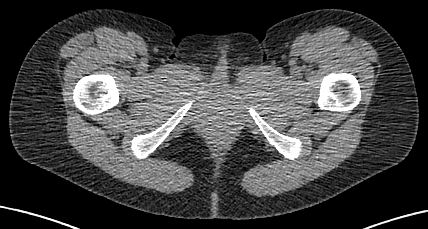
Transverse CT slice, soft-tissue window.
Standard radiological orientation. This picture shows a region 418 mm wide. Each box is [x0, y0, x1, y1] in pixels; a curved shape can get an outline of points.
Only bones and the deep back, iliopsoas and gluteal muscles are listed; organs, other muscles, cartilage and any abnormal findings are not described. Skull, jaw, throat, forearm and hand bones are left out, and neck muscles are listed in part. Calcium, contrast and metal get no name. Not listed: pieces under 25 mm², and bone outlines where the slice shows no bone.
The slice passes through the pelvis.
Anatomy:
Left ischiopubic ramus and ischium: outline 246,106 254,109 280,134 297,138 300,141 297,157 284,157 261,133
Right ischiopubic ramus and ischium: outline 190,101 193,102 182,119 151,153 145,157 133,154 130,142 133,137 153,132
Left femur: [318, 72, 361, 111]
Right femur: [72, 74, 119, 114]
Left gluteus maximus: outline 352,118 359,118 362,123 359,140 333,168 289,190 266,194 247,191 244,180 250,171 270,164 305,160
Right gluteus maximus: outline 72,115 99,129 124,157 137,161 165,161 182,167 188,172 188,185 179,190 160,190 129,182 103,170 70,142 66,124
Left iliopsoas muscle: [306, 72, 320, 85]
Right iliopsoas muscle: [117, 74, 126, 85]